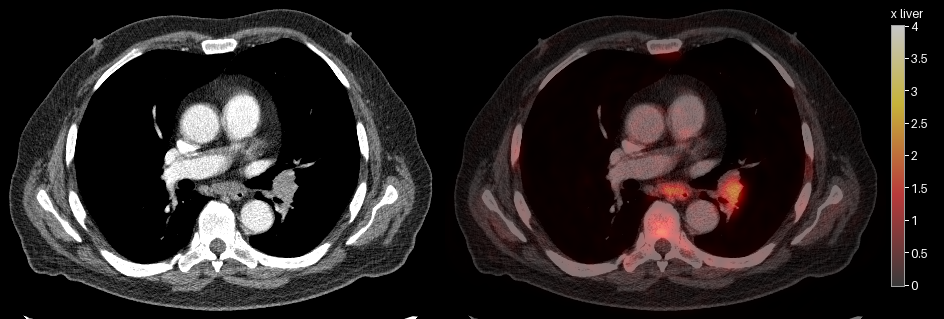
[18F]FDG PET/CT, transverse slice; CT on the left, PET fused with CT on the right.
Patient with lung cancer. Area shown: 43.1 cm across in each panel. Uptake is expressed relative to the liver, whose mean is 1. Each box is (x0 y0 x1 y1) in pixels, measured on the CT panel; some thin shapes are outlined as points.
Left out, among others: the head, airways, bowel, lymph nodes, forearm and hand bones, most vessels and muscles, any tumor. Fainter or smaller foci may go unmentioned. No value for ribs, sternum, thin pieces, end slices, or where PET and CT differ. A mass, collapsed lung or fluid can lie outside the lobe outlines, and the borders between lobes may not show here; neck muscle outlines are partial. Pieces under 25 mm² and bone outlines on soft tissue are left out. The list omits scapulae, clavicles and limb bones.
Thoracic level.
[{"structure": "left lower lobe", "location": "(249 186 345 257)", "uptake": "mean uptake 0.2 times the liver's"}, {"structure": "right lower lobe", "location": "(79 173 208 263)", "uptake": "mean uptake 0.1 times the liver's"}, {"structure": "right middle lobe", "location": "(111 133 164 178)"}, {"structure": "left upper lobe", "location": "(226 39 359 200)", "uptake": "mean uptake 0.1 times the liver's"}, {"structure": "right upper lobe", "location": "(76 50 232 180)", "uptake": "mean uptake 0.1 times the liver's"}, {"structure": "aorta", "location": "(182 104 219 141) and (240 199 273 232)", "uptake": "mean uptake 0.4 times the liver's"}, {"structure": "pulmonary artery", "location": "(165 152 225 181) and (223 95 259 137) and (280 176 296 197)", "uptake": "mean uptake 0.3 times the liver's outside the focus"}, {"structure": "left deep back muscles", "location": "(223 261 267 280)", "uptake": "mean uptake 0.2 times the liver's"}, {"structure": "right deep back muscles", "location": "(168 261 212 283)", "uptake": "mean uptake 0.2 times the liver's"}, {"structure": "sternum", "location": "(202 38 236 53)"}, {"structure": "vertebrae (parts of two levels)", "location": "outline 209,202 224,204 232,212 233,243 255,258 255,266 251,268 233,257 220,258 226,243 222,238 214,237 208,243 208,249 215,258 205,257 185,271 180,269 180,258 202,243 199,218 and (213 261 221 271)", "uptake": "mean uptake 0.9 times the liver's"}, {"structure": "right ribs", "location": "(94 49 139 88) and (66 124 76 163) and (69 192 85 228) and outline 196,234 199,241 193,249 171,267 153,274 125,274 102,252 126,263 160,266 188,251"}, {"structure": "left ribs", "location": "(308 44 347 86) and (357 124 367 158) and (350 184 365 221) and outline 237,234 251,249 273,258 299,258 323,244 329,245 315,262 283,268 263,265 236,242"}]
Focal uptake in the pulmonary artery, at (286 185 292 195): peak uptake 2.1 times the liver's mean. A focus of increased uptake lies in the chest, near the midline, at (218 186 240 196); peak uptake 1.9 times the liver's mean. There is a focus of increased uptake in the chest, left of the midline, next to the left lower lobe and the pulmonary artery (peak uptake 1.8 times the liver's mean), at (282 197 296 208).